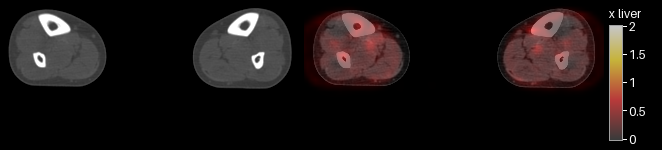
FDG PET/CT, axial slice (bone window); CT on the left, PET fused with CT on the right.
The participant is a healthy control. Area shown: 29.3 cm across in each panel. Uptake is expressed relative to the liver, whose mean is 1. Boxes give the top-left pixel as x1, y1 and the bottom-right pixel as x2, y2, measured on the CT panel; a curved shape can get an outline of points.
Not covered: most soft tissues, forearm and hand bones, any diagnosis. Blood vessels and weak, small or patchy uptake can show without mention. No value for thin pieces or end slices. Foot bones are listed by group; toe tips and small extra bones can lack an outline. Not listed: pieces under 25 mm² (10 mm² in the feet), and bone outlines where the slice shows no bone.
Lower legs.
Left fibula: x1=251 y1=51 x2=264 y2=69. Right fibula: x1=32 y1=51 x2=46 y2=67. Left tibia, x1=227 y1=11 x2=258 y2=37, mean uptake 0.3 times the liver's. The right tibia is at x1=38 y1=12 x2=70 y2=37, mean uptake 0.4 times the liver's.